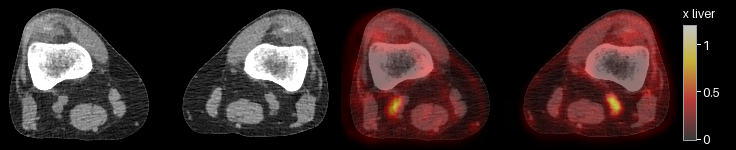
FDG PET/CT, transverse slice; left: CT; right: fused PET/CT.
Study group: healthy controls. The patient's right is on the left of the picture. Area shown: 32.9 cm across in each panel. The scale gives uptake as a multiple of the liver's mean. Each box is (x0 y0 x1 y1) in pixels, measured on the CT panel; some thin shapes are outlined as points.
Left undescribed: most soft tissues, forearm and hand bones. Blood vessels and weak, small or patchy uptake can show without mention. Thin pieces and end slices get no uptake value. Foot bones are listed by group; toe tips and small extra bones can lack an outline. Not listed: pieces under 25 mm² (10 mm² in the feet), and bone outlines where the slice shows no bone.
At or near the knees.
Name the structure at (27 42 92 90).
Right femur, mean uptake 0.1 times the liver's.
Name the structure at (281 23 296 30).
Left patella.
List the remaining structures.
Left femur: (244 43 308 91); mean uptake 0.1 times the liver's